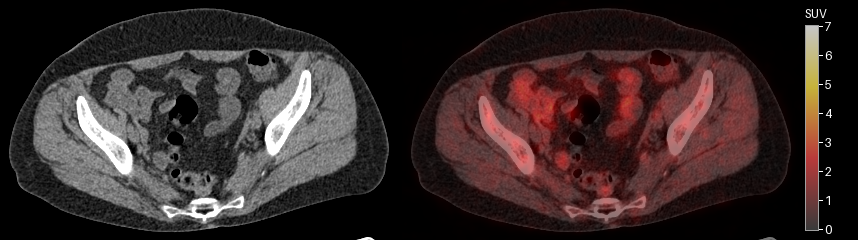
FDG PET/CT, axial view; left: CT; right: fused PET/CT.
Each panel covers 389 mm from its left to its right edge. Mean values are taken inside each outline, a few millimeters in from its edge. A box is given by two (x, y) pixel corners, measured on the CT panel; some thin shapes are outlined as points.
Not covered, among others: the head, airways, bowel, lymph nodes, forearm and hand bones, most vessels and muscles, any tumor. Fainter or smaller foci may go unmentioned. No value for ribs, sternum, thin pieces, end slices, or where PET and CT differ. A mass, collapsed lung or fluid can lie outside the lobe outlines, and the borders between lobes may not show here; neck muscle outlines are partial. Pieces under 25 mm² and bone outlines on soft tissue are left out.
Pelvic level.
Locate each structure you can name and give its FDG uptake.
[{"structure": "left external iliac artery", "location": "(252, 108)-(258, 115)"}, {"structure": "right external iliac artery", "location": "(127, 122)-(134, 130)"}, {"structure": "left external iliac vein", "location": "(247, 116)-(260, 127)"}, {"structure": "right iliac vein", "location": "(129, 128)-(138, 141)"}, {"structure": "left gluteus maximus", "location": "outline (343, 141) (351, 141) (354, 147) (351, 158) (345, 163) (331, 171) (296, 181) (258, 206) (247, 204) (247, 198) (256, 188) (290, 159)", "uptake": "SUVmean about 0.8"}, {"structure": "right gluteus maximus", "location": "outline (53, 164) (77, 164) (106, 176) (154, 202) (165, 215) (163, 218) (149, 217) (73, 186) (56, 177)", "uptake": "SUVmean about 0.7"}, {"structure": "left gluteus medius", "location": "(287, 68)-(352, 152)", "uptake": "SUVmean about 1.1"}, {"structure": "right gluteus medius", "location": "outline (45, 98) (52, 98) (57, 104) (57, 120) (64, 134) (111, 165) (114, 168) (112, 174) (80, 161) (50, 160) (39, 152) (35, 138) (36, 116) (39, 104)", "uptake": "SUVmean about 0.8"}, {"structure": "left gluteus minimus", "location": "outline (323, 65) (329, 68) (329, 74) (322, 101) (305, 123) (296, 126) (312, 97) (313, 73)", "uptake": "SUVmean about 0.7"}, {"structure": "right gluteus minimus", "location": "outline (62, 95) (71, 98) (78, 124) (101, 148) (103, 155) (96, 154) (70, 132) (61, 114)", "uptake": "SUVmean about 0.8"}, {"structure": "left iliopsoas", "location": "(258, 58)-(306, 118)", "uptake": "SUVmean about 1.1"}, {"structure": "right iliopsoas", "location": "outline (76, 82) (83, 85) (102, 107) (113, 113) (123, 113) (125, 134) (121, 137) (112, 134) (93, 117) (89, 104) (75, 89)", "uptake": "SUVmean about 0.9"}, {"structure": "left ilium", "location": "outline (304, 70) (309, 71) (308, 104) (282, 146) (275, 154) (269, 154) (267, 127) (292, 100)", "uptake": "SUVmean about 1.6"}, {"structure": "right ilium", "location": "outline (79, 96) (88, 104) (92, 117) (128, 147) (131, 153) (131, 172) (128, 174) (119, 171) (106, 151) (82, 129) (76, 106)", "uptake": "SUVmean about 1.8"}, {"structure": "sacrum", "location": "(162, 196)-(243, 220)", "uptake": "SUVmean about 1.0"}]